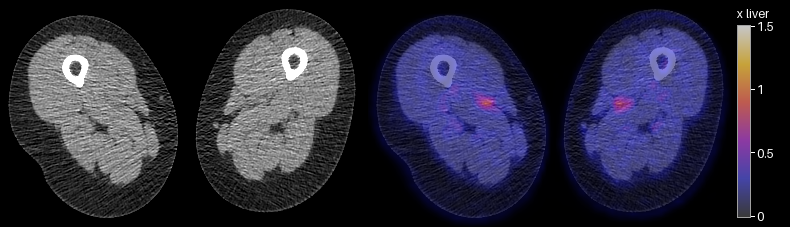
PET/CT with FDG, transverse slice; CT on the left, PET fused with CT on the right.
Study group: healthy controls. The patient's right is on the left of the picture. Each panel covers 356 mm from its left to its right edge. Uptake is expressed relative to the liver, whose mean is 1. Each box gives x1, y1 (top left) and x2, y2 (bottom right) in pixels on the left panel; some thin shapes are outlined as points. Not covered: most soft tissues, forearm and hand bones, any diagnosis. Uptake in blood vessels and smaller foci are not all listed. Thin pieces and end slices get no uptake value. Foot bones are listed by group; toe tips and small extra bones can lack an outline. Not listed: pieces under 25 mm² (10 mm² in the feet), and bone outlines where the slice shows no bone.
Thighs.
Structures:
- Left femur: x1=281 y1=47 x2=307 y2=80; about 0.3 x liver
- Right femur: x1=62 y1=54 x2=88 y2=87; about 0.2 x liver